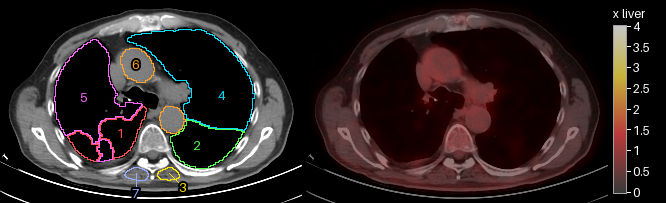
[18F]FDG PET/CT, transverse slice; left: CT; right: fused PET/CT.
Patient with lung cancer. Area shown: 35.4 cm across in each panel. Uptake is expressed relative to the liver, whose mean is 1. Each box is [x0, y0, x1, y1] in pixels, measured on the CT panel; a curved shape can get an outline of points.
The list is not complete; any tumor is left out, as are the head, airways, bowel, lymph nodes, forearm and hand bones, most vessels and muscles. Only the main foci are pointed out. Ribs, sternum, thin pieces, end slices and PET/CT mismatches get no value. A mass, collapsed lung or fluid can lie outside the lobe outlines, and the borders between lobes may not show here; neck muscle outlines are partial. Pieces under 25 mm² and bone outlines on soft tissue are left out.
Thoracic level.
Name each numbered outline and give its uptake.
1: right lower lobe, mean uptake 0.3 times the liver's
2: left lower lobe, mean uptake 0.3 times the liver's
3: left deep back muscles
4: left upper lobe, mean uptake 0.2 times the liver's
5: right upper lobe, mean uptake 0.2 times the liver's
6: aorta, mean uptake 0.7 times the liver's
7: right deep back muscles, mean uptake 0.5 times the liver's
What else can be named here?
Left scapula: outline 265,127 271,128 269,135 258,144 250,156 228,169 227,167 229,165 241,161 251,152 259,141 262,129
Right scapula: outline 36,127 42,130 49,148 58,157 77,167 69,166 58,159 48,149 46,144 34,134 32,129
Sternum: [136, 15, 165, 31]
Vertebrae (parts of two levels): [139, 124, 167, 152] and [160, 158, 166, 163] and [140, 159, 146, 162] and [137, 161, 167, 172]; mean uptake 0.7 times the liver's
Right ribs: [50, 66, 59, 81] and [49, 101, 53, 115] and [55, 129, 63, 143] and [70, 153, 82, 166] and [109, 167, 121, 173]
Left ribs: [236, 53, 247, 67] and [254, 83, 259, 95] and [251, 109, 257, 124] and [236, 137, 247, 153] and outline 167,152 183,166 198,170 211,168 220,168 220,170 207,175 185,173 169,159